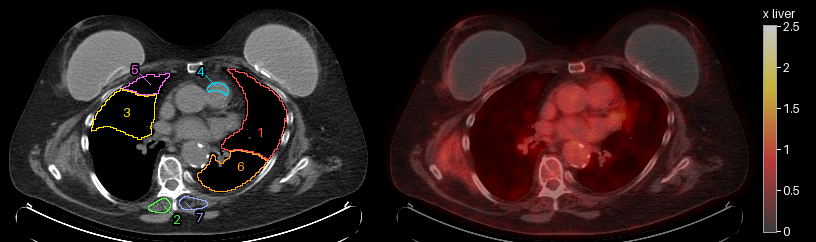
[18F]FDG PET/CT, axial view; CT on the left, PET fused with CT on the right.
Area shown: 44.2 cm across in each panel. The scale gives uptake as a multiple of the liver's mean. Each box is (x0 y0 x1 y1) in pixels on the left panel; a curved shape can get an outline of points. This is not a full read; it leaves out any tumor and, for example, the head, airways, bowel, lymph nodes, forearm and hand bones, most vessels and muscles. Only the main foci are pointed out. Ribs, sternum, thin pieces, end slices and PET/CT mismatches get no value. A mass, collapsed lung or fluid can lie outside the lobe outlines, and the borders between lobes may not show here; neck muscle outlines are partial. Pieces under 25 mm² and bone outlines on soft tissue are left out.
Thoracic level.
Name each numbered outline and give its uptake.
1: upper lobe of the left lung, about 0.3 x liver
2: right paraspinal muscles, about 0.4 x liver
3: middle lobe of the right lung, about 0.3 x liver
4: top of the right ventricular outflow tract or start of the pulmonary artery
5: upper lobe of the right lung
6: lower lobe of the left lung, about 0.3 x liver
7: left paraspinal muscles, about 0.3 x liver
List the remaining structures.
Lower lobe of the right lung: (90 127 163 200); about 0.3 x liver
Left atrium: (177 121 207 139)
Aorta: (175 86 203 112) and (182 142 209 167); about 0.9 x liver
Pulmonary artery: (206 91 225 107)
Left scapula: (281 159 307 182)
Right scapula: (49 165 60 178)
Sternum: (187 63 204 72)
Vertebrae (parts of two levels): (157 157 194 198) and (173 199 176 209); about 0.7 x liver
Right ribs: (101 89 116 100) and (85 115 92 126) and (82 137 87 151) and (91 174 114 202)
Left ribs: (272 86 286 100) and (287 109 292 124) and (281 127 290 144) and (254 152 277 183)